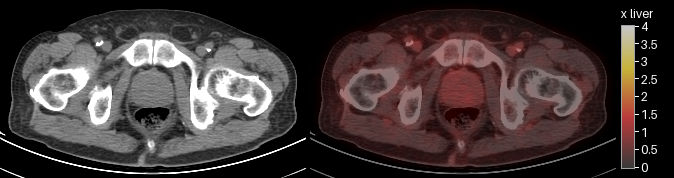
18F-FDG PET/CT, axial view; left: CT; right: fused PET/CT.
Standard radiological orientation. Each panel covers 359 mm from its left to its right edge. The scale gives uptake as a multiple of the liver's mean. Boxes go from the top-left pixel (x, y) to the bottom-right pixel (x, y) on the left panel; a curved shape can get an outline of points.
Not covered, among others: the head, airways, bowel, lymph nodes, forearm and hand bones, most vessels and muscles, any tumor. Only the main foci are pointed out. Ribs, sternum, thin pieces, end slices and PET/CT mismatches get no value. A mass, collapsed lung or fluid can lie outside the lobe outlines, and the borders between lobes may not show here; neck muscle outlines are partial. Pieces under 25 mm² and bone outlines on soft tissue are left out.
Pelvis.
Left femoral artery: (205, 42) to (213, 51). The right femoral artery is at (94, 37) to (102, 45). The left femoral vein is at (196, 45) to (206, 55). Right femoral vein: (102, 41) to (111, 50). Left gluteus maximus, (162, 119) to (266, 156), about 0.3 x liver. Right gluteus maximus, (33, 113) to (133, 152), about 0.3 x liver. Left iliopsoas muscle (214, 46) to (242, 69): about 0.3 x liver. The right iliopsoas muscle is at (71, 44) to (95, 61), about 0.5 x liver. The left acetabulum, ischium and pubis are at outline (161, 40) (172, 44) (193, 62) (197, 72) (196, 85) (205, 88) (217, 102) (212, 111) (211, 122) (202, 129) (195, 126) (191, 119) (190, 67) (184, 61) (174, 66) (166, 66) (153, 60) (155, 42), about 0.3 x liver. Right ischium (88, 86) to (110, 124): about 0.3 x liver. The right pubis is at (122, 40) to (151, 65), about 0.5 x liver. Coccyx or lowest sacrum: (148, 141) to (153, 148). The left femur is at (203, 65) to (271, 115), about 0.1 x liver. The right femur is at (31, 65) to (90, 110), about 0.2 x liver.